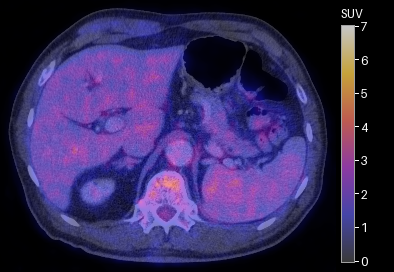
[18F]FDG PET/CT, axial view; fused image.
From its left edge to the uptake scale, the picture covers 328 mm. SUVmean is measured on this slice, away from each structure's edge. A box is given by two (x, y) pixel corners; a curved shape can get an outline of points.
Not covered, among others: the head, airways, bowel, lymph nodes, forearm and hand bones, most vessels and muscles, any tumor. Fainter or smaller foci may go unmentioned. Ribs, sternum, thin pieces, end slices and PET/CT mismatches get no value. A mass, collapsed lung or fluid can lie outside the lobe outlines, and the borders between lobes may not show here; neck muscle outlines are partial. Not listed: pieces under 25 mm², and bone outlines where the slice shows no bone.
The slice passes through the abdomen.
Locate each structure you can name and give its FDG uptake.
| Structure | Location | Uptake |
|---|---|---|
| right adrenal gland | (113, 158)-(140, 169) | - |
| right kidney | (82, 180)-(114, 202) | SUVmean about 1.8 |
| liver | (30, 44)-(185, 209) | SUVmean about 2.1 |
| pancreas | outline (202, 95) (220, 100) (229, 129) (238, 133) (242, 140) (248, 140) (257, 149) (254, 154) (232, 154) (215, 143) (207, 128) (207, 106) (199, 100) | SUVmean about 1.9 |
| spleen | (201, 136)-(305, 222) | SUVmean about 2.2 |
| stomach | (181, 35)-(246, 95) | SUVmean about 0.3 |
| aorta | (166, 140)-(192, 166) | SUVmean about 2.1 |
| inferior vena cava | (124, 135)-(152, 155) | SUVmean about 2.0 |
| portal and splenic vein | (104, 116)-(123, 131) and (210, 144)-(221, 154) | - |
| left deep back muscles | (170, 226)-(245, 249) | SUVmean about 0.8 |
| right deep back muscles | (90, 224)-(161, 246) | SUVmean about 1.0 |
| vertebra | (141, 172)-(192, 232) | SUVmean about 2.7 |
| right ribs | (38, 69)-(49, 85) and (27, 109)-(32, 126) and (29, 166)-(38, 186) and (131, 205)-(141, 220) and (61, 215)-(78, 225) | - |
| left ribs | (296, 86)-(306, 103) and (307, 124)-(311, 142) and (295, 178)-(306, 199) and (190, 205)-(197, 218) and (258, 218)-(274, 229) | - |